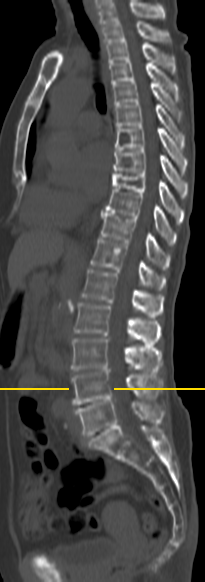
Sagittal CT along the spine; the yellow line, broken over the vertebra, marks the level of the next picture.
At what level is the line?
The line crosses the L4 vertebral body.
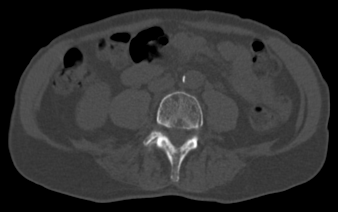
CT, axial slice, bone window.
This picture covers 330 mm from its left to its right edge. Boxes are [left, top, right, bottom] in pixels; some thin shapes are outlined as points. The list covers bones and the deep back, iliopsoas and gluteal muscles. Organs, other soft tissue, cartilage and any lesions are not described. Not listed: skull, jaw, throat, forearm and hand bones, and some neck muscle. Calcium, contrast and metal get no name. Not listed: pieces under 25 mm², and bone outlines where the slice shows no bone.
On this slice:
- L4 vertebra: [156, 92, 201, 128] and outline 159,135 168,138 176,149 190,138 197,138 197,147 181,160 177,181 170,178 172,165 167,154 155,144 150,144
- Part of L5: [142, 132, 160, 145]
- Left deep back muscles: [184, 149, 240, 190]
- Right deep back muscles: [102, 148, 168, 188]
- Left psoas: [204, 89, 235, 131]
- Right psoas: [110, 89, 149, 127]